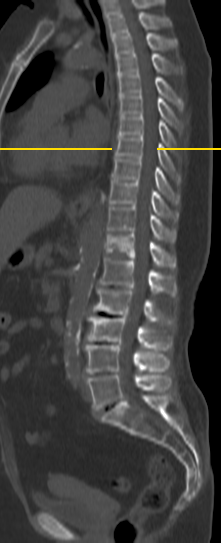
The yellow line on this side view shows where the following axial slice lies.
The line runs through the body of T8.
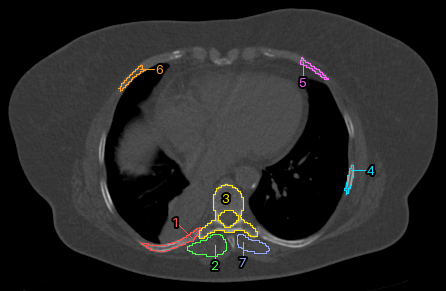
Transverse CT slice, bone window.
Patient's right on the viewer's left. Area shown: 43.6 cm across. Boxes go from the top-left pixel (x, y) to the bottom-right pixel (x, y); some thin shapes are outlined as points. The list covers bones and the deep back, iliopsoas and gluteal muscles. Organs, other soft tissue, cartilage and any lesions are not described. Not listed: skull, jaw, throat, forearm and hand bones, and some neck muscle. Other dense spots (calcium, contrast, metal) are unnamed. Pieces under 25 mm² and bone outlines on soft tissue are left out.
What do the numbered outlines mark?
1: right 8th rib
2: right deep back muscles
3: T8 vertebra
4: left 7th rib
5: left 5th rib
6: right 5th rib
7: left deep back muscles
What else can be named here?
Part of T7: (227, 236) to (234, 247)
Left 6th rib: (344, 114) to (353, 137)
Left 8th rib: outline (256, 226) (277, 239) (287, 242) (306, 240) (317, 236) (308, 244) (289, 247) (264, 239) (258, 233)
Right 6th rib: (100, 134) to (105, 164)
Right 7th rib: (101, 180) to (112, 213)
Sternum: (214, 58) to (231, 63)